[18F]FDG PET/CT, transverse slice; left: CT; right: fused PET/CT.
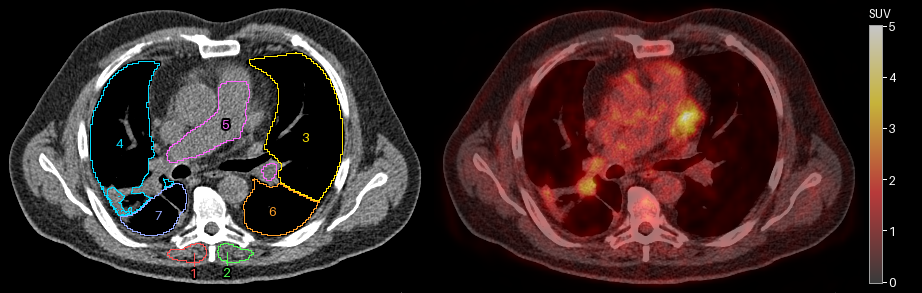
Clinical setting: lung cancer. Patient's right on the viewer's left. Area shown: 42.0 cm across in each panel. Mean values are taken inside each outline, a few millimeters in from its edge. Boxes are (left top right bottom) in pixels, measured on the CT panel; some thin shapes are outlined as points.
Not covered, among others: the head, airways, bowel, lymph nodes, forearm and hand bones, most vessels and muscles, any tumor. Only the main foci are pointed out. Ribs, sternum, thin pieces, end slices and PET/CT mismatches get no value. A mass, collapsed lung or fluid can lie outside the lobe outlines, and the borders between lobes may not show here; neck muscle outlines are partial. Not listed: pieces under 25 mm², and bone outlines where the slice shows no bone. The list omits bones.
The slice passes through the chest.
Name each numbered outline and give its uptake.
1: right deep back muscles, SUVmean about 0.8
2: left deep back muscles, SUVmean about 0.9
3: left upper lobe, SUVmean about 0.5
4: right upper lobe, SUVmean about 0.6
5: pulmonary artery, SUVmean about 1.6
6: left lower lobe, SUVmean about 0.5
7: right lower lobe, SUVmean about 0.7
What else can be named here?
Right ventricular outflow tract at its junction with the pulmonary artery: (221 70 246 82)
Aorta: (177 84 216 122) and (218 175 248 202); SUVmean about 1.6
There is a focus of increased uptake in the chest, left of the midline, next to the pulmonary artery (peak SUV 4.9 in this picture), at (246 105 265 133). There is a focus of increased uptake in the chest, right of the midline, next to the right upper lobe and the right lower lobe (peak SUV 3.3 in this picture), at (147 180 160 192).